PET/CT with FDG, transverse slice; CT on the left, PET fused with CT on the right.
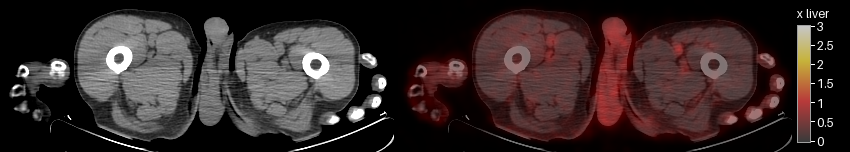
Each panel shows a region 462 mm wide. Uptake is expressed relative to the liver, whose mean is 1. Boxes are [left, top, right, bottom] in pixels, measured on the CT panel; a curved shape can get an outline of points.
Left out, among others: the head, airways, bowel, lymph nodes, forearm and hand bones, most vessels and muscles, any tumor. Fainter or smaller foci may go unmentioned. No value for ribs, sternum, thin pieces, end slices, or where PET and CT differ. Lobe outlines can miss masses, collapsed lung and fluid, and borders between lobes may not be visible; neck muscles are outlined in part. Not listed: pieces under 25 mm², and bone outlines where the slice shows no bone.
Upper thighs.
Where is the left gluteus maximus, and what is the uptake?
At [281, 100, 311, 126]; about 0.3 x liver.
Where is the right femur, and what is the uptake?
At [106, 45, 132, 73]; about 0.3 x liver.
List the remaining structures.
Left femur: [302, 52, 329, 78]; about 0.2 x liver